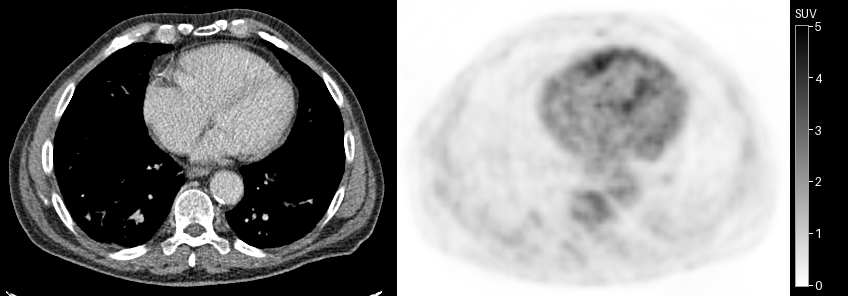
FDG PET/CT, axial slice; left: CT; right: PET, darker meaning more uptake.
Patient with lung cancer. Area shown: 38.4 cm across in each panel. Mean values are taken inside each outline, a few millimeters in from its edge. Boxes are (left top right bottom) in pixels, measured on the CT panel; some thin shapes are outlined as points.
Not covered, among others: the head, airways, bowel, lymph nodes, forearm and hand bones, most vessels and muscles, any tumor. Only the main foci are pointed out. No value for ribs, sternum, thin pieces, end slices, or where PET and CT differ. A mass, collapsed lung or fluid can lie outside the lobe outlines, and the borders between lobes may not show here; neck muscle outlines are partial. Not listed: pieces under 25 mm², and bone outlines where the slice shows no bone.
Chest.
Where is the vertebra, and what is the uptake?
At (162 189 228 254); SUVmean about 2.0.
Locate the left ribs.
At (324 74 342 106) and (344 132 352 160) and (323 189 343 225) and (234 240 261 256).
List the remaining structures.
Right ribs: (56 84 74 116) and (42 141 52 173) and (53 195 75 233) and (112 246 146 259)
Right atrium: (142 75 206 151); SUVmean about 1.9
Left ventricle: (213 84 286 148); SUVmean about 2.2
Left deep back muscles: (198 248 248 268); SUVmean about 0.7
Right lower lobe: (53 117 183 247); SUVmean about 0.6
Right deep back muscles: (144 248 188 270); SUVmean about 0.9
Left upper lobe: outline 267,43 305,64 323,81 342,120 342,140 303,137 286,143 298,116 299,89 292,74; SUVmean about 0.4
Left atrium: (192 126 240 162); SUVmean about 1.9
Right middle lobe: (62 43 172 134); SUVmean about 0.4
Sternum: (194 26 213 34)
Myocardium: outline 252,74 275,74 285,78 294,89 295,108 291,122 277,143 265,153 247,156 241,149 263,140 283,116 286,91 278,83 262,83 237,102 219,110 214,119 212,107 222,92; SUVmean about 2.3
Left lower lobe: (226 138 345 248); SUVmean about 0.6
Right ventricle: (179 44 272 110); SUVmean about 2.5
Aorta: (210 171 243 203); SUVmean about 1.8